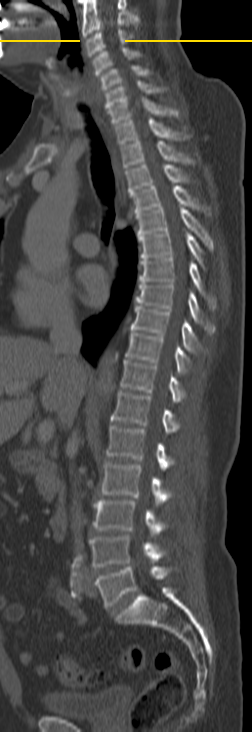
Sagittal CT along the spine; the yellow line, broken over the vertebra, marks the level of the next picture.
The slice is at C3.
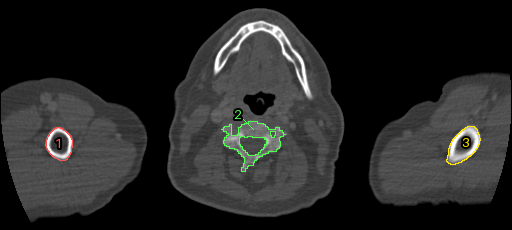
Axial CT, bone window.
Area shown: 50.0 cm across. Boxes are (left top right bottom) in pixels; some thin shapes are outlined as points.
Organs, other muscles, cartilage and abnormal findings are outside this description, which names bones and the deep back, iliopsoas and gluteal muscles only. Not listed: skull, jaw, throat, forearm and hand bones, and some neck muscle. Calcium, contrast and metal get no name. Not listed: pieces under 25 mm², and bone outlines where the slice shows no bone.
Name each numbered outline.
1: right humerus
2: C3 vertebra
3: left humerus